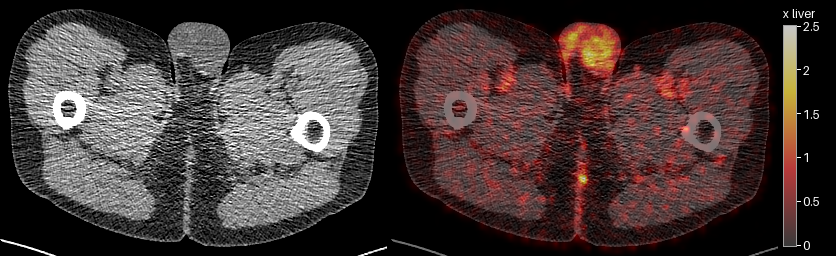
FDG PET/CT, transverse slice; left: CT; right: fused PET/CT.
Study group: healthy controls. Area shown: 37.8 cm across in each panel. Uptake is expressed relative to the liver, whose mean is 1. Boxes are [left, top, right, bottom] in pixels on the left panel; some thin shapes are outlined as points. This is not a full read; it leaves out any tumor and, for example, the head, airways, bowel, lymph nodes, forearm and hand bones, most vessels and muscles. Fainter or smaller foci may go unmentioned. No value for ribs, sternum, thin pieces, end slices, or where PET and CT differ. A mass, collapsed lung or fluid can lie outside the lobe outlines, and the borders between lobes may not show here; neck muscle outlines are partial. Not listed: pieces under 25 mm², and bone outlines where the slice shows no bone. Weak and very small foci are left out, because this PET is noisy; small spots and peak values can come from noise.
Level of the upper thighs, below the pelvic bones.
| Structure | Location | Uptake |
|---|---|---|
| left gluteus maximus | [221, 165, 336, 227] | mean uptake 0.3 times the liver's |
| right gluteus maximus | [46, 145, 151, 216] | mean uptake 0.3 times the liver's |
| left femur | [290, 111, 330, 152] | mean uptake 0.2 times the liver's |
| right femur | [53, 90, 86, 128] | mean uptake 0.2 times the liver's |